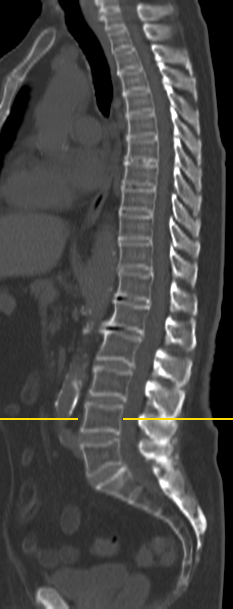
Sagittal CT along the spine; the yellow line, broken over the vertebra, marks the level of the next picture.
Level: L4.
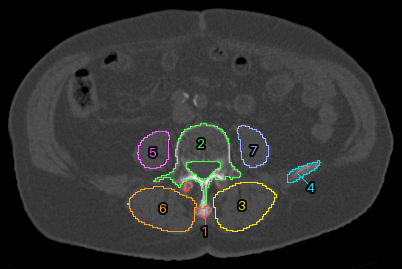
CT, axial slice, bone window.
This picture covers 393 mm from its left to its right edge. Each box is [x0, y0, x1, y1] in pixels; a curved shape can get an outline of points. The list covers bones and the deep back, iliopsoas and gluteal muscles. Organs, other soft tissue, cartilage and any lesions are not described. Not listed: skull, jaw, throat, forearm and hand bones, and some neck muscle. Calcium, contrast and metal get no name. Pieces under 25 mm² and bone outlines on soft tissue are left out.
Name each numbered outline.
1: L3 vertebra
2: L4 vertebra
3: left deep back muscles
4: left ilium
5: right psoas
6: right deep back muscles
7: left psoas